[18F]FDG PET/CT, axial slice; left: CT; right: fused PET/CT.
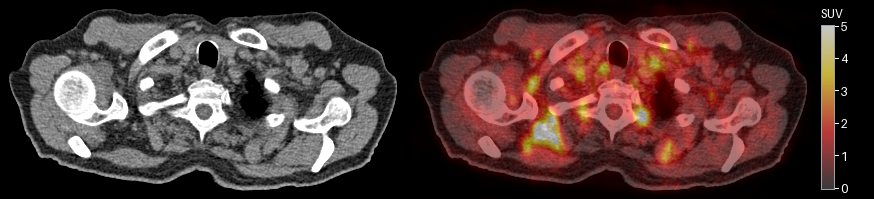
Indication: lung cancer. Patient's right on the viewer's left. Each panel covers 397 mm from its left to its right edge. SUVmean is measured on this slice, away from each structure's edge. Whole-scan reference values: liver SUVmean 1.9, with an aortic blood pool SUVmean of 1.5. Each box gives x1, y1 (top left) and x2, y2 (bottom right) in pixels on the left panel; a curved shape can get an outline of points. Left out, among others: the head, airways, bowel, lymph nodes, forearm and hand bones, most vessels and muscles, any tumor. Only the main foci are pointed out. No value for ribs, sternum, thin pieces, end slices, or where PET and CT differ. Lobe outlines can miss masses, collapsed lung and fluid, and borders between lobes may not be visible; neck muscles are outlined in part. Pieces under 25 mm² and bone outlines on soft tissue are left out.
Lower neck and top of the chest.
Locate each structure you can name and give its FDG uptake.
| Structure | Location | Uptake |
|---|---|---|
| left upper lobe | x1=243 y1=95 x2=264 y2=114 | - |
| left thyroid lobe | x1=210 y1=36 x2=234 y2=56 | SUVmean about 1.3, below the liver |
| right thyroid lobe | x1=183 y1=35 x2=209 y2=53 | - |
| left deep back muscles | x1=208 y1=124 x2=238 y2=150 | SUVmean about 1.0 |
| right deep back muscles | x1=166 y1=120 x2=196 y2=146 | SUVmean about 0.8 |
| left clavicle | x1=230 y1=28 x2=267 y2=50 | SUVmean about 1.7 |
| right clavicle | x1=139 y1=30 x2=178 y2=65 | SUVmean about 1.5 |
| right humerus | x1=54 y1=70 x2=95 y2=115 | SUVmean about 0.8 |
| left scapula | outline 333,98 340,98 349,105 350,117 344,124 333,126 328,131 333,151 320,168 313,171 322,140 318,135 296,127 294,118 318,117 | SUVmean about 1.1 |
| right scapula | x1=70 y1=92 x2=127 y2=125 and x1=68 y1=136 x2=89 y2=157 | SUVmean about 1.2 |
| vertebrae (parts of two levels) | x1=188 y1=80 x2=222 y2=96 and outline 191,97 218,100 228,118 215,124 201,137 189,119 169,113 186,106 | SUVmean about 1.3 |
| right ribs | x1=140 y1=78 x2=153 y2=89 and outline 181,95 185,95 186,99 158,108 153,113 145,114 140,111 140,107 146,104 162,103 | - |
| left ribs | x1=265 y1=80 x2=278 y2=93 and x1=222 y1=92 x2=230 y2=103 and x1=266 y1=114 x2=282 y2=126 | - |
Focal uptake in the chest, right of the midline, at x1=112 y1=108 x2=153 y2=153: peak over SUV 5, where the scale ends. A focus of increased uptake lies in the lower neck or upper chest, left of the midline, next to the spine and the left deep back muscles, at x1=223 y1=104 x2=239 y2=126; peak over SUV 5, where the scale ends. A focus of increased uptake lies in the lower neck or upper chest, right of the midline, next to the right scapula, at x1=115 y1=75 x2=128 y2=93; peak SUV 4.4 in this picture. A focus of increased uptake lies in the lower neck or upper chest, left of the midline, at x1=234 y1=56 x2=254 y2=71; peak SUV 4.3 in this picture. Focal uptake in the lower neck or upper chest, near the midline, at x1=187 y1=63 x2=199 y2=75: peak SUV 4.2 in this picture. There is a focus of increased uptake in the lower neck or upper chest, right of the midline, next to the spine and a right rib (peak SUV 3.8 in this picture), at x1=167 y1=103 x2=177 y2=121. At the edge of a vertebra, degenerative change or muscle can take up FDG; infection, inflammation or a tumor can look the same.